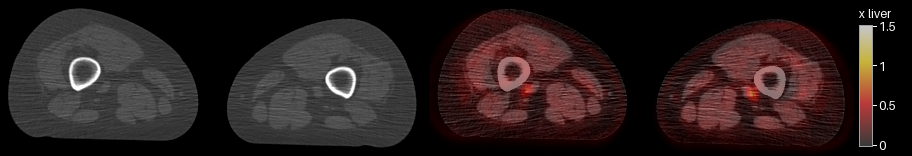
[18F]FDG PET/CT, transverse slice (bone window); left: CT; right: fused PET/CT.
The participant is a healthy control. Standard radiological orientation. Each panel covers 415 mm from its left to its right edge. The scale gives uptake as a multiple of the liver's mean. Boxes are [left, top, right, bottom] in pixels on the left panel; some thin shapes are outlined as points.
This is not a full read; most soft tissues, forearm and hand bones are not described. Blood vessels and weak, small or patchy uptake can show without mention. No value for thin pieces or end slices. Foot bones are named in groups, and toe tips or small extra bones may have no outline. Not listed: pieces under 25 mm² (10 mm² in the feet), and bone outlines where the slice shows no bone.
Thigh level.
Structures:
- Left femur: [325, 66, 356, 98]; mean uptake 0.1 times the liver's
- Right femur: [69, 57, 100, 91]; mean uptake 0.2 times the liver's